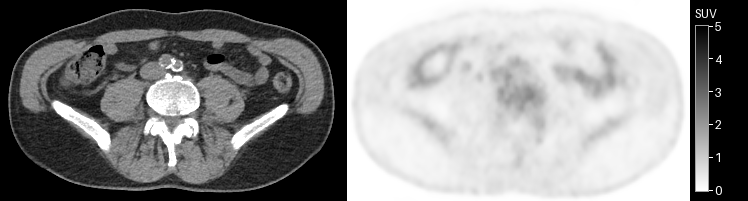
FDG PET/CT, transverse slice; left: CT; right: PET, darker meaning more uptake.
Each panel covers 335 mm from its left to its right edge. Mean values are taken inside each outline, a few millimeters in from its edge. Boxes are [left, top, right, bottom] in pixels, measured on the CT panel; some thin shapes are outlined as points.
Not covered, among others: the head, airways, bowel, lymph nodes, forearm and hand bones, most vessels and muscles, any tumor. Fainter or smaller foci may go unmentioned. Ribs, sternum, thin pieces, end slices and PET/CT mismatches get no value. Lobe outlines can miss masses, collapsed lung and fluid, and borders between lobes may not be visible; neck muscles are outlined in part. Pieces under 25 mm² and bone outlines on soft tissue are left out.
Level of the iliac crests.
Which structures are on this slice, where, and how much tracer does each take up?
Anatomy and uptake:
- Left common iliac artery: [172, 61, 183, 71]
- Right common iliac artery: [159, 55, 173, 68]
- Inferior vena cava: [142, 63, 161, 77]
- Left deep back muscles: [180, 135, 231, 181]; SUVmean about 0.5
- Right deep back muscles: [112, 132, 164, 179]; SUVmean about 0.5
- Right gluteus medius: [72, 127, 88, 139]
- Left psoas: [202, 77, 241, 118]; SUVmean about 0.5
- Right psoas: [101, 78, 142, 119]; SUVmean about 0.5
- Left ilium: outline 285,104 287,110 282,116 236,149 233,148 232,138 240,130; SUVmean about 0.9
- Right ilium: outline 53,101 96,123 109,138 108,149 101,148 80,126 56,112 51,104; SUVmean about 1.0
- Vertebrae (parts of two levels): [146, 76, 199, 115] and [186, 118, 198, 134] and [144, 119, 152, 133] and outline 155,123 162,123 170,135 182,124 187,124 191,131 189,136 183,135 173,145 173,165 169,164 167,145 158,134 151,133; SUVmean about 1.6